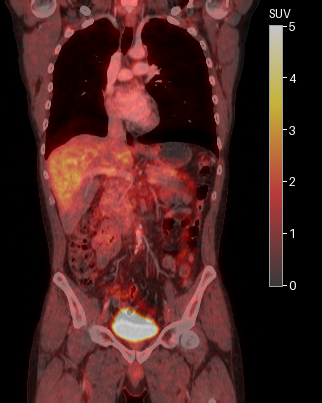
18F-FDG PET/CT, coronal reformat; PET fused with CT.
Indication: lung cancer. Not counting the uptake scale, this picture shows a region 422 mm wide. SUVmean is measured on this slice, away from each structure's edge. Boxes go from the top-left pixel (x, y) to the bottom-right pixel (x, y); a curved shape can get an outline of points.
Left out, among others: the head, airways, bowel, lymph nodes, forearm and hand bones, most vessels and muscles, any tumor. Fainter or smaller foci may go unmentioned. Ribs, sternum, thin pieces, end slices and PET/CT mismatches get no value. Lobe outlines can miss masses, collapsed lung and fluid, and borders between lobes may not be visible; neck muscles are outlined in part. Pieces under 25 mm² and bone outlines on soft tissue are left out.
The plane lies in the middle of the trunk.
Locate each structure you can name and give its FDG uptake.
On this slice:
- Urinary bladder: (112, 319) to (157, 342); peak above SUV 5, the top of the scale
- Liver: (46, 135) to (132, 233); SUVmean 1.9
- Left lower lobe: (139, 73) to (217, 156); SUVmean 0.2
- Right lower lobe: (45, 54) to (107, 158) and (127, 135) to (131, 143); SUVmean 0.3
- Right middle lobe: (100, 81) to (105, 89)
- Left upper lobe: (141, 19) to (206, 108); SUVmean 0.3
- Right upper lobe: (59, 19) to (118, 81); SUVmean 0.4
- Pancreas: (146, 167) to (175, 185) and (113, 186) to (129, 213); SUVmean 1.5
- Spleen: (211, 159) to (213, 162)
- Stomach: (141, 142) to (191, 170); SUVmean 0.7
- Myocardium: (139, 107) to (160, 132); SUVmean 1.0
- Left atrium: (115, 86) to (149, 125); SUVmean 1.6
- Right atrium: (104, 97) to (121, 125); SUVmean 1.3
- Left ventricle: (143, 114) to (149, 123)
- Aorta: (129, 47) to (144, 57) and (136, 225) to (141, 245); SUVmean 1.5
- Left iliac artery: (163, 300) to (168, 310)
- Right iliac artery: (103, 300) to (108, 308)
- Right common iliac artery: (134, 249) to (136, 252)
- Left iliac vein: (164, 309) to (168, 321)
- Right iliac vein: (102, 309) to (108, 321)
- Inferior vena cava: (108, 122) to (125, 143); SUVmean 1.4
- Portal and splenic vein: (83, 167) to (133, 183) and (147, 180) to (156, 183); SUVmean 1.9
- Pulmonary artery: (117, 62) to (147, 80); SUVmean 1.6
- Left gluteus medius: (210, 281) to (226, 331); SUVmean 0.9
- Right gluteus medius: (40, 296) to (56, 336); SUVmean 0.8
- Left gluteus minimus: (200, 289) to (213, 335); SUVmean 0.8
- Right gluteus minimus: (57, 287) to (68, 327); SUVmean 0.8
- Left iliopsoas: outline (200, 272) (197, 290) (182, 309) (179, 318) (171, 320) (166, 295) (167, 285) (171, 287) (175, 296) (180, 296) (192, 286) and (186, 345) to (206, 366); SUVmean 0.8
- Right iliopsoas: (70, 283) to (100, 323) and (68, 347) to (85, 363); SUVmean 0.8
- Left ilium, acetabulum and pubic bone: outline (208, 264) (212, 266) (215, 276) (205, 285) (201, 292) (194, 323) (180, 332) (174, 346) (167, 348) (162, 344) (157, 344) (149, 352) (146, 359) (139, 363) (136, 359) (136, 352) (150, 347) (167, 324) (181, 320) (186, 306) (200, 284) (202, 272); SUVmean 1.0
- Right ilium: outline (56, 272) (60, 272) (66, 279) (70, 290) (81, 307) (85, 319) (84, 325) (79, 327) (73, 325) (68, 298) (53, 280); SUVmean 0.9
- Right hip bone: outline (94, 324) (107, 328) (120, 345) (133, 352) (133, 359) (130, 363) (123, 357) (122, 352) (112, 344) (103, 346) (92, 340) (89, 328); SUVmean 0.9
- Left clavicle: (171, 6) to (179, 14)
- Right clavicle: (80, 6) to (89, 16)
- Left femur: (180, 330) to (198, 350) and (207, 397) to (215, 402); SUVmean 0.4
- Left humerus: (205, 0) to (228, 18); SUVmean 0.7
- Right humerus: (31, 0) to (55, 18); SUVmean 0.5
- Vertebrae (parts of two levels): (120, 0) to (136, 5) and (125, 7) to (132, 10)
- Right ribs: (82, 19) to (92, 27) and (64, 28) to (72, 36) and (55, 45) to (59, 53) and (48, 64) to (53, 72) and (47, 82) to (52, 91) and (45, 101) to (50, 108) and (43, 120) to (47, 130) and (40, 144) to (44, 153) and (43, 172) to (47, 179) and (49, 197) to (53, 203)
- Left ribs: (167, 17) to (178, 23) and (188, 28) to (195, 35) and (200, 41) to (205, 50) and (205, 58) to (211, 66) and (209, 77) to (213, 85) and (212, 96) to (217, 104) and (214, 114) to (218, 123) and (216, 139) to (220, 149) and (218, 165) to (220, 173) and (212, 191) to (215, 198)
Increased uptake in or close to the urinary bladder lies at (113, 309) to (155, 340); peak above SUV 5, the top of the scale.